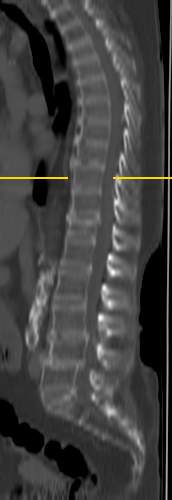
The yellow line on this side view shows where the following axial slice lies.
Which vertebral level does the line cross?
Level: T10.
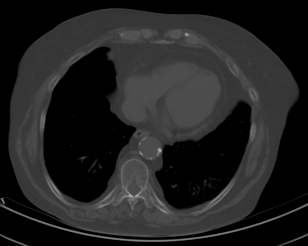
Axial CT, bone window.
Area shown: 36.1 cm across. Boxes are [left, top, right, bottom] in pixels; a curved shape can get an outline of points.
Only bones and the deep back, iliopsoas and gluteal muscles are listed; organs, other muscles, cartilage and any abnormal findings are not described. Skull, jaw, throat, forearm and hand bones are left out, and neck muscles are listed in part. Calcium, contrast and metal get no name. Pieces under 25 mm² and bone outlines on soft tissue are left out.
| Structure | Location |
|---|---|
| part of T9 | [127, 198, 137, 207] |
| T10 vertebra | [112, 159, 151, 207] |
| left 6th rib | [228, 63, 238, 76] |
| left 7th rib | [249, 88, 257, 102] |
| left 8th rib | [249, 124, 254, 142] |
| left 9th rib | outline 231,182 233,182 233,184 229,190 215,204 197,215 192,214 201,210 216,198 |
| left 10th rib | [149, 187, 170, 213] |
| right 7th rib | [48, 76, 58, 91] |
| right 8th rib | [40, 112, 44, 133] |
| right 9th rib | [46, 178, 72, 206] |
| right 10th rib | [96, 187, 118, 207] |
| left deep back muscles | [135, 204, 169, 223] |
| right deep back muscles | [91, 203, 127, 218] |